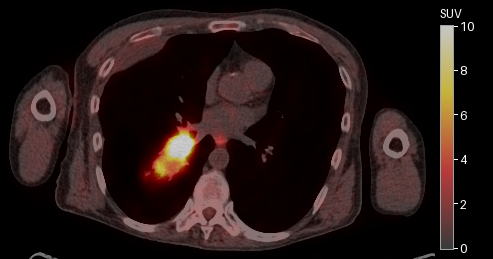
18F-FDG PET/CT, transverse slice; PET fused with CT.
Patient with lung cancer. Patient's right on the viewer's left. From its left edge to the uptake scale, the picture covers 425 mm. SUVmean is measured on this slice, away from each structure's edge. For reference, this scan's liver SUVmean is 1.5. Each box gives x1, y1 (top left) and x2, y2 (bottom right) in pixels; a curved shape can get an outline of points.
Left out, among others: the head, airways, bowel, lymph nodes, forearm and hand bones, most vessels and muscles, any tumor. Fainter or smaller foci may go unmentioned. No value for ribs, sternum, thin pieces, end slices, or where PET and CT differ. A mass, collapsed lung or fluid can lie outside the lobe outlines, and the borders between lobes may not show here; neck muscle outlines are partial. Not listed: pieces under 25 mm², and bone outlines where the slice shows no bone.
Chest.
Left lower lobe, x1=227 y1=128 x2=337 y2=231, SUVmean about 0.3, well below the liver. Right lower lobe, x1=102 y1=134 x2=214 y2=222, SUVmean about 0.3, well below the liver. Right middle lobe, x1=108 y1=89 x2=203 y2=136, SUVmean about 0.3, well below the liver. Left upper lobe, x1=236 y1=29 x2=345 y2=139, SUVmean about 0.2, well below the liver. The right upper lobe is at outline 221,31 234,31 234,36 229,50 204,78 203,88 191,93 162,93 124,102 112,114 107,123 109,133 105,134 99,117 99,103 113,75 154,57 176,35 208,35, SUVmean about 0.3, well below the liver. Left atrium, x1=204 y1=105 x2=252 y2=136, SUVmean about 0.8, below the liver. Right atrium: x1=204 y1=72 x2=215 y2=96. Aorta, x1=218 y1=74 x2=246 y2=102 and x1=209 y1=146 x2=229 y2=168, SUVmean about 0.9, below the liver. Junction of the right ventricular outflow tract and the main pulmonary artery, x1=241 y1=58 x2=272 y2=90, SUVmean about 0.7, below the liver. Left deep back muscles x1=212 y1=228 x2=241 y2=245: SUVmean about 0.9. Right deep back muscles at x1=173 y1=228 x2=201 y2=241. Left humerus, x1=383 y1=129 x2=408 y2=158, SUVmean about 0.6. Right humerus, x1=31 y1=90 x2=55 y2=120, SUVmean about 0.6. The sternum is at x1=209 y1=21 x2=243 y2=31. Vertebrae (parts of two levels) at outline 198,183 203,186 204,195 215,195 221,202 221,216 237,233 230,233 220,222 210,224 218,211 212,205 201,209 204,224 196,221 183,230 176,228 195,213 and x1=201 y1=226 x2=212 y2=238. The right ribs are at x1=130 y1=28 x2=160 y2=41 and x1=99 y1=58 x2=112 y2=76 and x1=92 y1=97 x2=98 y2=113 and x1=93 y1=132 x2=100 y2=151 and x1=96 y1=168 x2=104 y2=194 and x1=173 y1=199 x2=193 y2=224 and x1=124 y1=219 x2=155 y2=231. The left ribs are at x1=290 y1=29 x2=317 y2=42 and x1=339 y1=68 x2=351 y2=88 and x1=341 y1=114 x2=349 y2=131 and x1=332 y1=149 x2=340 y2=168 and x1=313 y1=186 x2=326 y2=213 and outline 229,202 232,203 236,217 250,229 265,234 288,234 272,241 259,241 245,236 224,213.
An area of increased uptake lies in the right lung field, in or next to the right lower lobe, covering x1=144 y1=125 x2=197 y2=182; peak over SUV 10, where the scale ends. There is a focus of increased uptake in the chest, near the midline, next to the left atrium and the right lower lobe (peak SUV 3.7 in this picture), at x1=217 y1=139 x2=224 y2=143.